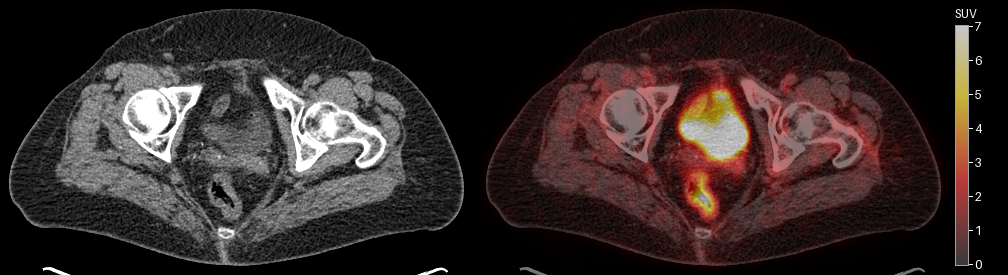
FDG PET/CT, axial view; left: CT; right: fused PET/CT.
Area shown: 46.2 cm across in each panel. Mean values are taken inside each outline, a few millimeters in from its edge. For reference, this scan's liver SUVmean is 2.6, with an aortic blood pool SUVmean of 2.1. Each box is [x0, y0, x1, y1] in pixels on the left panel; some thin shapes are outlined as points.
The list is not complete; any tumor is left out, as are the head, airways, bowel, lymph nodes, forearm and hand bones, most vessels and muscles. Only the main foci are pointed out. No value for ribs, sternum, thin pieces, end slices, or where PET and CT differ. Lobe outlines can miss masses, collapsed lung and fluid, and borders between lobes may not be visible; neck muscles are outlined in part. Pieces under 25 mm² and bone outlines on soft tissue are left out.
The slice passes through the pelvis.
On this slice:
Bladder: [202, 108, 270, 149] and [235, 84, 253, 97]; peak above the display maximum of SUV 7
Left femoral artery: [308, 74, 320, 84]
Right femoral artery: [162, 67, 172, 76]
Left femoral vein: [302, 79, 310, 87]
Right femoral vein: [171, 73, 180, 82]
Left gluteus maximus: outline 388,160 397,162 401,174 400,182 392,192 354,206 321,213 284,232 269,236 254,233 262,214 294,193 311,185 367,173; mean SUV 0.6
Right gluteus maximus: outline 74,153 141,174 169,188 198,217 197,235 190,235 167,223 129,199 84,189 68,181 64,167; mean SUV 0.7
Right gluteus medius: [70, 103, 106, 158]; mean SUV 0.8
Right gluteus minimus: [104, 116, 133, 150]; mean SUV 0.9
Left iliopsoas muscle: [319, 79, 360, 112]; mean SUV 0.8
Right iliopsoas muscle: [122, 63, 163, 86]; mean SUV 1.0
Left acetabulum, superior pubic ramus and ischium: outline 265,77 280,83 285,90 303,100 298,129 321,140 327,147 313,164 300,172 296,170 296,145 290,113 273,106 262,84; mean SUV 1.1
Right pelvic bone around the acetabulum: outline 193,85 201,85 200,95 184,113 170,142 169,161 165,161 142,147 134,139 134,133 137,130 146,133 161,126 167,105 157,91; mean SUV 0.9
Coccyx or lowest sacrum: [218, 228, 233, 238]
Left femur: [303, 101, 385, 166]; mean SUV 0.8
Right femur: [122, 89, 170, 134]; mean SUV 0.5
Increased uptake in or close to the bladder lies at [202, 90, 271, 160]; peak above the display maximum of SUV 7.
There is also increased uptake at [214, 177, 235, 213] (peak above the display maximum of SUV 7), outside the named organs.